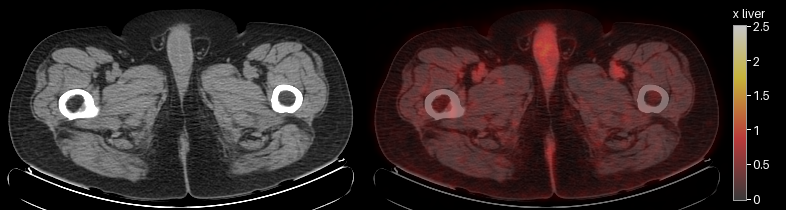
18F-FDG PET/CT, axial view; left: CT; right: fused PET/CT.
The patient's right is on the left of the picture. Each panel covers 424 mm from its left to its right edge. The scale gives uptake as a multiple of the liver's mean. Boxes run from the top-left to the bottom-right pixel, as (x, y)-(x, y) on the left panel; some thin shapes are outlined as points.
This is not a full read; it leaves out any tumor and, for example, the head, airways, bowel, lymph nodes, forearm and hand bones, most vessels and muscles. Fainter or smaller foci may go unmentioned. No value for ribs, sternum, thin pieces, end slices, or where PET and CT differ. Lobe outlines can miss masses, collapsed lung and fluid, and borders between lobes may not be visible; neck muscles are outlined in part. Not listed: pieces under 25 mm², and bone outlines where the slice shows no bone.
Level of the upper thighs, below the pelvic bones.
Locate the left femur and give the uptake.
At (271, 84)-(302, 112); mean uptake 0.3 times the liver's.
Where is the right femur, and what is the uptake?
At (59, 89)-(98, 119); mean uptake 0.4 times the liver's.
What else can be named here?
Right gluteus maximus: (59, 132)-(144, 178); mean uptake 0.3 times the liver's
Left gluteus maximus: (234, 126)-(308, 172); mean uptake 0.2 times the liver's